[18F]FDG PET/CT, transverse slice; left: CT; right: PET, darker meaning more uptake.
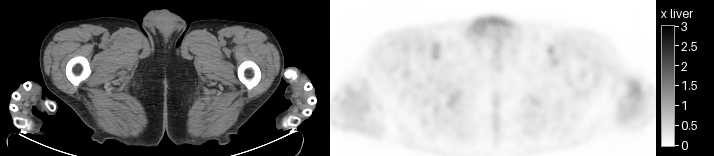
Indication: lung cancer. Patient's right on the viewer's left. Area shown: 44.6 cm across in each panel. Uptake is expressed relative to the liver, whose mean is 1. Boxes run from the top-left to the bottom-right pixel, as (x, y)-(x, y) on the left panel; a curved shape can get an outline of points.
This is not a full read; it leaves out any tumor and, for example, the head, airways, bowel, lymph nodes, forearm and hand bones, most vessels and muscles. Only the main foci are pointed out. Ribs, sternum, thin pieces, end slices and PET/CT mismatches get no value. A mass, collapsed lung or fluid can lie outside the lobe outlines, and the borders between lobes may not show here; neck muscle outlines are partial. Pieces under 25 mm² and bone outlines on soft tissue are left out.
Upper thighs.
Structures:
Left gluteus maximus: (190, 93)-(244, 134); mean uptake 0.3 times the liver's
Right gluteus maximus: (84, 90)-(144, 134); mean uptake 0.3 times the liver's
Left femur: (238, 61)-(260, 88); mean uptake 0.3 times the liver's
Right femur: (66, 56)-(90, 85); mean uptake 0.3 times the liver's